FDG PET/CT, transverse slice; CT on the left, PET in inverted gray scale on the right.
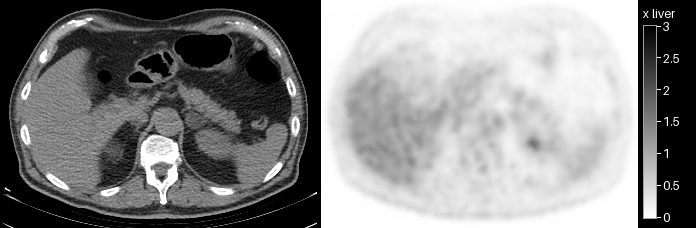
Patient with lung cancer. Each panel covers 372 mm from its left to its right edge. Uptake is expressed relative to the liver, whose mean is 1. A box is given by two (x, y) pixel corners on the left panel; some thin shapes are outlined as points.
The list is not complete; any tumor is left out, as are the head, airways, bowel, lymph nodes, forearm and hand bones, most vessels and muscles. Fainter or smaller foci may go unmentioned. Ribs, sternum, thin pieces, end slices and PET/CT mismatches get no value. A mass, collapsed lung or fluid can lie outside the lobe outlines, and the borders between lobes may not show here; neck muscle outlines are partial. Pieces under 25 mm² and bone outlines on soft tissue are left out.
The slice passes through the abdomen.
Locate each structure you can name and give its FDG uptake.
[{"structure": "left adrenal", "location": "(187, 113)-(205, 125)"}, {"structure": "right adrenal", "location": "(131, 122)-(140, 130)"}, {"structure": "left kidney", "location": "(196, 129)-(232, 158)"}, {"structure": "right kidney", "location": "(109, 148)-(117, 153)"}, {"structure": "liver", "location": "(26, 49)-(146, 188)", "uptake": "here 1.1 times the whole liver's mean"}, {"structure": "pancreas", "location": "outline (178, 82) (186, 88) (203, 91) (220, 108) (235, 112) (240, 130) (224, 128) (184, 101) (178, 90)", "uptake": "about 0.6 x liver"}, {"structure": "spleen", "location": "(232, 123)-(287, 183)", "uptake": "about 0.7 x liver"}, {"structure": "stomach with its contents", "location": "(129, 34)-(233, 85)", "uptake": "about 0.3 x liver"}, {"structure": "aorta", "location": "(155, 108)-(181, 135)", "uptake": "about 0.8 x liver"}, {"structure": "IVC", "location": "(127, 111)-(148, 122)"}, {"structure": "portal or splenic vein", "location": "(110, 98)-(127, 107)"}, {"structure": "left paraspinal muscles", "location": "(168, 180)-(215, 205)", "uptake": "about 0.3 x liver"}, {"structure": "right paraspinal muscles", "location": "(109, 181)-(157, 205)", "uptake": "about 0.3 x liver"}, {"structure": "vertebrae (parts of two levels)", "location": "(141, 135)-(177, 179) and (168, 165)-(177, 176) and outline (168, 176) (175, 177) (176, 179) (167, 187) (165, 202) (161, 203) (159, 190) (148, 181) (154, 178) (162, 183)"}, {"structure": "right ribs", "location": "(22, 83)-(30, 99) and (21, 126)-(29, 144) and (47, 174)-(67, 189) and (101, 187)-(118, 195)"}, {"structure": "left ribs", "location": "(287, 78)-(295, 96) and (292, 117)-(298, 135) and (264, 163)-(281, 181) and (210, 187)-(232, 194)"}]